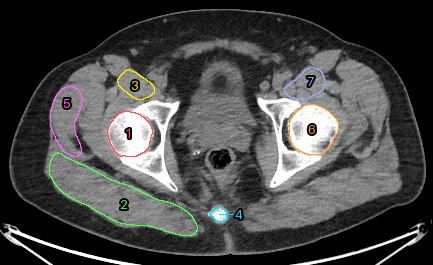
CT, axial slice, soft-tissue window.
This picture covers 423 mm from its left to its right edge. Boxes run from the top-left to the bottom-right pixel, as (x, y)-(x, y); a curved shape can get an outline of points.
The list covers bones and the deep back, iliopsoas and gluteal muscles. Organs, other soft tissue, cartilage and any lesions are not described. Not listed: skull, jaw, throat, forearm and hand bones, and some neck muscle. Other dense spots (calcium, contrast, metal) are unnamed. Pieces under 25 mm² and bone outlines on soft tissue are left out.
Pelvic level.
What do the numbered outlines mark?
1: right femur
2: right gluteus maximus
3: right iliopsoas
4: coccyx or lowest sacrum
5: right gluteus medius
6: left femur
7: left iliopsoas
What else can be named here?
Left hip bone around the acetabulum: outline (282, 98) (299, 104) (296, 113) (282, 122) (285, 142) (316, 152) (320, 157) (272, 187) (270, 183) (278, 166) (277, 137) (272, 119) (261, 108) (258, 99)
Right hip bone around the acetabulum: (121, 101)-(177, 190)
Left gluteus maximus: (247, 148)-(397, 230)
Left gluteus medius: (366, 98)-(378, 124) and (361, 136)-(375, 155)
Left gluteus minimus: (344, 87)-(360, 143)
Right gluteus minimus: (81, 117)-(109, 158)